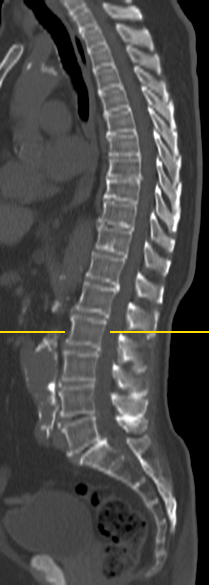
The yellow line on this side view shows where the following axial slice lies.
Level: L2.
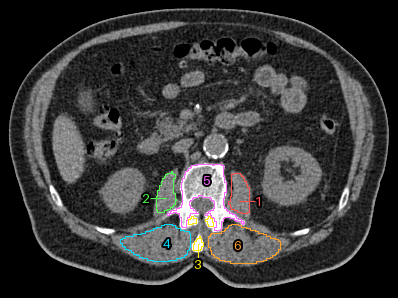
Transverse CT slice, soft-tissue window.
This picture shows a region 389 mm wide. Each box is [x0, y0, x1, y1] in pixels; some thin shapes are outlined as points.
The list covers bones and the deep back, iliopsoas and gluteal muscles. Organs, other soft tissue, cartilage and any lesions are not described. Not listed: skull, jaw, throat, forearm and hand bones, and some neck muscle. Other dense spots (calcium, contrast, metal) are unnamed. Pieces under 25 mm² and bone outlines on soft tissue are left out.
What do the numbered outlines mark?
1: left psoas muscle
2: right psoas muscle
3: L1
4: right paraspinal muscles
5: L2
6: left paraspinal muscles
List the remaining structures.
Left rib 11: [341, 188, 347, 207]
Left rib 12: [294, 228, 309, 233]
Right rib 11: [50, 185, 61, 204]
Right rib 12: [96, 227, 113, 232]